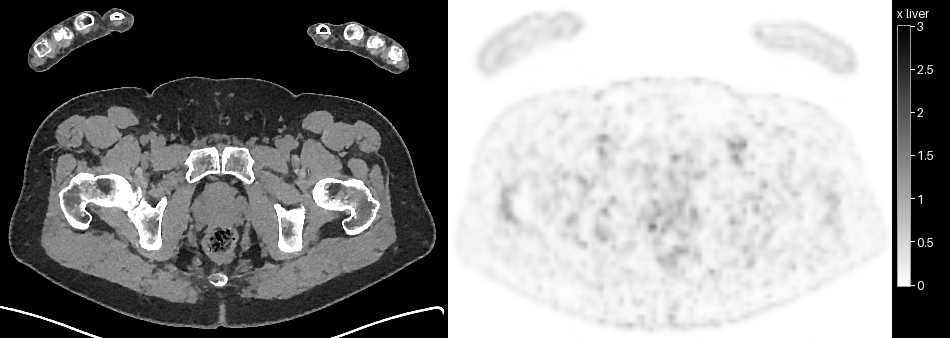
PET/CT with FDG, axial slice; CT on the left, PET in inverted gray scale on the right.
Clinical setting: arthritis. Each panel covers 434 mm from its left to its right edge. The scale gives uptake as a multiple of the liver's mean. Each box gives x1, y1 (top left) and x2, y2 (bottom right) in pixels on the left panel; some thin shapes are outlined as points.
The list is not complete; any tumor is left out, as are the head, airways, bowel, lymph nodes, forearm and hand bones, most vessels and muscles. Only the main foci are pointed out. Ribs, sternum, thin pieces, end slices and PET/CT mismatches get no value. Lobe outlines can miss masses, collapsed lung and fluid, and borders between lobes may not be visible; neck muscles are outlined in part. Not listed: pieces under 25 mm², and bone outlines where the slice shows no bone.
Pelvic level.
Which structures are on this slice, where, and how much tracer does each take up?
Structures:
- Urinary bladder: x1=216 y1=182 x2=222 y2=186
- Right femoral artery: x1=141 y1=136 x2=148 y2=142
- Left femoral vein: x1=279 y1=142 x2=286 y2=150
- Right femoral vein: x1=152 y1=137 x2=163 y2=147
- Left gluteus maximus: outline 381,223 388,223 391,239 377,256 366,263 342,270 289,295 264,298 247,290 250,279 264,268 291,262 332,240 365,236; mean uptake 0.2 times the liver's
- Right gluteus maximus: x1=45 y1=223 x2=194 y2=301; mean uptake 0.2 times the liver's
- Left iliopsoas: x1=299 y1=140 x2=338 y2=170; mean uptake 0.2 times the liver's
- Right iliopsoas: x1=105 y1=137 x2=141 y2=169; mean uptake 0.2 times the liver's
- Left ischium: x1=274 y1=204 x2=305 y2=252; mean uptake 0.4 times the liver's
- Left pubic bone: x1=222 y1=147 x2=255 y2=183; mean uptake 0.5 times the liver's
- Right ischium: x1=128 y1=198 x2=166 y2=251; mean uptake 0.4 times the liver's
- Right pubic bone: x1=185 y1=147 x2=219 y2=183; mean uptake 0.3 times the liver's
- Coccyx or lowest sacrum: x1=211 y1=273 x2=227 y2=284
- Left femur: x1=312 y1=178 x2=379 y2=234; mean uptake 0.2 times the liver's
- Right femur: x1=59 y1=173 x2=130 y2=227 and x1=136 y1=195 x2=141 y2=201; mean uptake 0.2 times the liver's